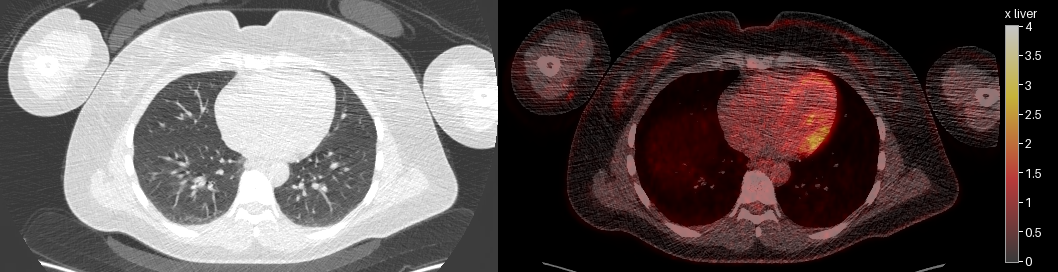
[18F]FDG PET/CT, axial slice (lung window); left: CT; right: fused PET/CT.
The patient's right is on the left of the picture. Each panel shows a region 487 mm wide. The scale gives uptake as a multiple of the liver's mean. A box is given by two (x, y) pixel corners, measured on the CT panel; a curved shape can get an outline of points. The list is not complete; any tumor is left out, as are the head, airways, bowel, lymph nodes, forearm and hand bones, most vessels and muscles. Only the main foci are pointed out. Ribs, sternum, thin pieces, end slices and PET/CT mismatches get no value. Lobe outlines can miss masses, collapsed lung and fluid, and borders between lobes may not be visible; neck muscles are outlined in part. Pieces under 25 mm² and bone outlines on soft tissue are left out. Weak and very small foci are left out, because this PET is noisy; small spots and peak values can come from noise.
The slice passes through the chest.
Structures:
Left lower lobe: (273, 143)-(373, 228); mean uptake 0.3 times the liver's
Right lower lobe: (133, 141)-(241, 226); mean uptake 0.4 times the liver's
Right middle lobe: (133, 72)-(237, 149); mean uptake 0.3 times the liver's
Left upper lobe: (321, 74)-(375, 145); mean uptake 0.2 times the liver's
Myocardium: outline (308, 77) (319, 77) (330, 83) (334, 93) (333, 118) (318, 146) (308, 152) (295, 153) (291, 148) (313, 139) (325, 121) (328, 109) (325, 88) (311, 82) (294, 94) (268, 127) (265, 126) (265, 117) (286, 91); mean uptake 1.5 times the liver's
Left atrium: (254, 131)-(290, 155); mean uptake 0.8 times the liver's
Right atrium: (215, 94)-(262, 149); mean uptake 0.8 times the liver's
Left ventricle: (269, 83)-(327, 147); mean uptake 1.1 times the liver's
Right ventricle: (235, 74)-(307, 119); mean uptake 0.8 times the liver's
Aorta: (267, 163)-(287, 185); mean uptake 0.8 times the liver's
Left deep back muscles: (262, 224)-(297, 246); mean uptake 0.3 times the liver's
Right deep back muscles: (212, 221)-(251, 244); mean uptake 0.3 times the liver's
Left humerus: (473, 88)-(496, 106); mean uptake 0.3 times the liver's
Right humerus: (35, 56)-(58, 76); mean uptake 0.4 times the liver's
Sternum: (242, 58)-(268, 69)
Vertebrae (parts of two levels): (238, 173)-(271, 204) and (236, 212)-(274, 223) and (254, 228)-(257, 235); mean uptake 0.6 times the liver's
Right ribs: (126, 126)-(133, 147) and (125, 156)-(133, 175) and (134, 185)-(147, 207) and (228, 199)-(238, 216) and (165, 223)-(198, 236)
Left ribs: (376, 119)-(382, 140) and (376, 152)-(382, 170) and (364, 183)-(377, 204) and (307, 225)-(342, 238)